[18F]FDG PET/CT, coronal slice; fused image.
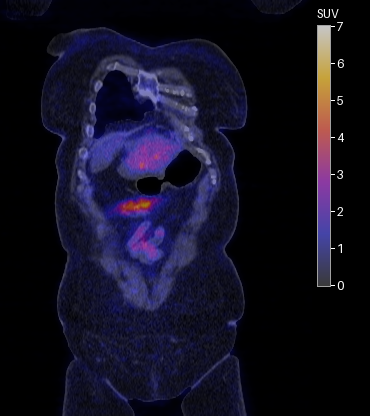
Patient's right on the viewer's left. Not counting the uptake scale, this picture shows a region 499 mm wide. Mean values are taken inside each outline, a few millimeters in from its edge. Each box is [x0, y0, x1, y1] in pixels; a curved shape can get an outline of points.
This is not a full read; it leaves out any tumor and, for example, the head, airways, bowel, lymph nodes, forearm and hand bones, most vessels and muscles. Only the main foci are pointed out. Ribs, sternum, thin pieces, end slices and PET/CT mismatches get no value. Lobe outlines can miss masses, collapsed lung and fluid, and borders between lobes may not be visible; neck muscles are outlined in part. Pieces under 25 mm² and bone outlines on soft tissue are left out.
The plane lies in the front part of the trunk.
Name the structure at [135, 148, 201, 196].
Stomach, SUVmean about 0.1; in or next to it: peak SUV 4.8 in this picture.
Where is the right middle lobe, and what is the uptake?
At [96, 88, 149, 136]; SUVmean about 0.4.
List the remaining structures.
Liver: [90, 133, 182, 179]; SUVmean about 2.0
Right ribs: [108, 64, 115, 70] and [96, 81, 102, 91] and [90, 103, 95, 113] and [87, 126, 93, 136] and [80, 148, 87, 156]
Right upper lobe: [105, 71, 128, 91]
Sternum: [136, 69, 159, 102]
Further areas of uptake in the abdomen or pelvis: [124, 201, 149, 209]; peak SUV 5.6 in this picture.